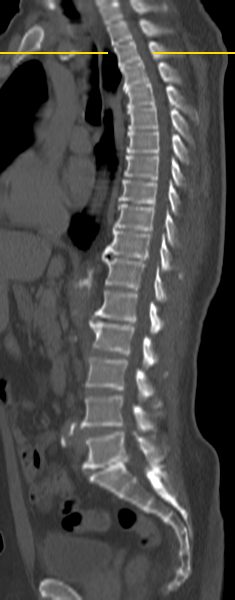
The yellow line on this side view shows where the following axial slice lies.
The line runs through the body of T3.
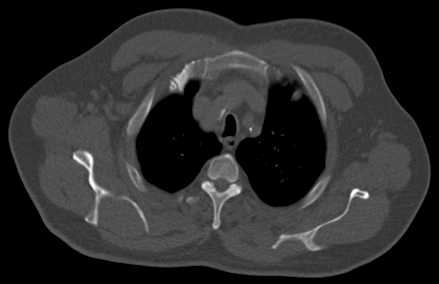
CT, axial slice, bone window.
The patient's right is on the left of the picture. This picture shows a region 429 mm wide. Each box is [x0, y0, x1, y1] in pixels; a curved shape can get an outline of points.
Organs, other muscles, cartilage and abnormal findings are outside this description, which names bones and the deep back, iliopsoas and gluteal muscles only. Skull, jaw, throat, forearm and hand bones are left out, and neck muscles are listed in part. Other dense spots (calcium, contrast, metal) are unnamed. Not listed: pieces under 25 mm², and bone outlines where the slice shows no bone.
[{"structure": "T3 vertebra", "location": "[202, 154, 240, 228]"}, {"structure": "part of T4", "location": "[187, 197, 195, 202]"}, {"structure": "left 2nd rib", "location": "outline 294,66 306,72 315,85 323,102 326,121 322,121 316,103"}, {"structure": "left 3rd rib", "location": "[301, 175, 329, 208]"}, {"structure": "right 1st rib", "location": "[170, 65, 190, 91]"}, {"structure": "right 2nd rib", "location": "outline 151,91 152,101 143,122 135,131 128,134 128,123"}, {"structure": "right 3rd rib", "location": "[127, 163, 146, 191]"}, {"structure": "sternum", "location": "[205, 49, 263, 77]"}, {"structure": "left scapula", "location": "outline 354,188 366,191 368,197 355,197 344,215 318,230 314,242 321,248 309,249 296,239 287,239 273,247 281,234 306,231 342,214"}, {"structure": "right scapula", "location": "outline 78,149 87,150 93,156 94,175 99,184 112,193 128,197 138,206 146,228 129,201 115,203 109,196 99,203 97,224 85,219 93,207 94,194 87,171 73,159 73,153"}, {"structure": "left deep back muscles", "location": "[223, 200, 251, 228]"}, {"structure": "right deep back muscles", "location": "[182, 194, 213, 226]"}]